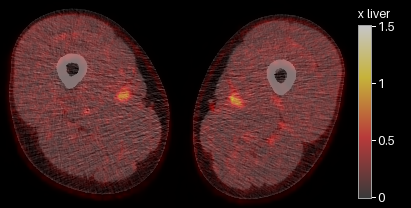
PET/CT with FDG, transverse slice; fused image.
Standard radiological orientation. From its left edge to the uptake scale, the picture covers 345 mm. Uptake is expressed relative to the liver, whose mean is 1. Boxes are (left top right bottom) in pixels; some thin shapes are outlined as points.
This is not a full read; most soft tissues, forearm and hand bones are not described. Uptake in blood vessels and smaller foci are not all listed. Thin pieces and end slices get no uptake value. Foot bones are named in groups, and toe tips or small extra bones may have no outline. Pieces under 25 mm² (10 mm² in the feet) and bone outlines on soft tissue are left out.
The slice passes through the thighs.
| Structure | Location | Uptake |
|---|---|---|
| left femur | (266 59 295 95) | mean uptake 0.1 times the liver's |
| right femur | (56 53 87 88) | mean uptake 0.1 times the liver's |